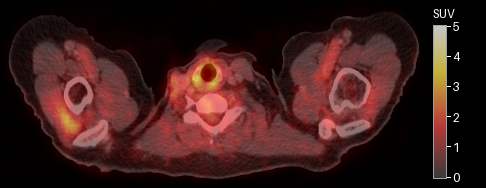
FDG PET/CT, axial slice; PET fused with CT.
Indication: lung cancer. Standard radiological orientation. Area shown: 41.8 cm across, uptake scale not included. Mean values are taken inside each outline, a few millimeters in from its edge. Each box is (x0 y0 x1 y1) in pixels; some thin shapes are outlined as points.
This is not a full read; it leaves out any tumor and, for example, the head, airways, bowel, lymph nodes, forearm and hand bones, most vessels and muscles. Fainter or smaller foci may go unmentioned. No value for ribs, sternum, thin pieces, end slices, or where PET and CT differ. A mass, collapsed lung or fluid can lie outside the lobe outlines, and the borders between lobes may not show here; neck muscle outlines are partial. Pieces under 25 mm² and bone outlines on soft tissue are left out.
Level of the lower cervical spine.
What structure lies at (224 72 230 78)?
Left thyroid lobe.
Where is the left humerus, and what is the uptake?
At (329 68 370 115); SUVmean about 0.8.
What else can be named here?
Left clavicle: (319 119 331 138)
Cervical vertebrae (parts of two levels): (186 94 225 111) and (220 102 227 110) and outline 237,106 244,110 216,133 197,121 185,121 183,118 186,112 191,111 206,125 216,126 220,124 226,112
Left scapula: (326 116 368 136)
Right deep back muscles (part): (177 128 207 148); SUVmean about 1.3
Right scapula: (73 121 106 146); SUVmean about 1.0
Right humerus: (64 76 92 114); SUVmean about 0.8
Left deep back muscles (part): (223 126 248 150); SUVmean about 1.1